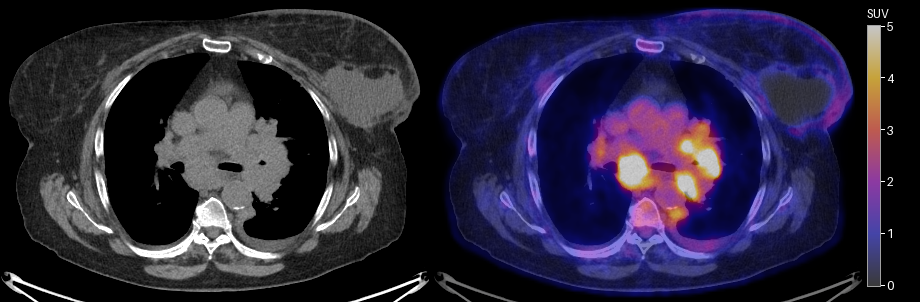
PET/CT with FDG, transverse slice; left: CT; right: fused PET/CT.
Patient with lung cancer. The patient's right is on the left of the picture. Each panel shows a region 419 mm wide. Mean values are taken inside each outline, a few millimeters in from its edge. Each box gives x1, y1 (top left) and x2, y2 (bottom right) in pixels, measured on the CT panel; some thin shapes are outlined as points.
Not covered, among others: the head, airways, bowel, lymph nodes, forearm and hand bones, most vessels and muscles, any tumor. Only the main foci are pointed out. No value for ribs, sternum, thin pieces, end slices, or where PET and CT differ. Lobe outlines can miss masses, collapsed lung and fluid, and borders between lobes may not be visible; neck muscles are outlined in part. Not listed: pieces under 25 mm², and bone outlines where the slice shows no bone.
Chest.
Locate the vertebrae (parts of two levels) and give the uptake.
At x1=197 y1=198 x2=227 y2=228 and x1=198 y1=234 x2=207 y2=240 and x1=217 y1=235 x2=226 y2=240 and x1=195 y1=237 x2=228 y2=252; SUVmean about 2.4.
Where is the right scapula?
At x1=68 y1=192 x2=111 y2=232.
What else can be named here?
Left scapula: x1=317 y1=189 x2=359 y2=230
Right deep back muscles: x1=181 y1=246 x2=205 y2=263; SUVmean about 1.2
Sternum: x1=202 y1=39 x2=230 y2=52
Left lower lobe: x1=240 y1=184 x2=320 y2=248; SUVmean about 0.8
Left ribs: x1=312 y1=93 x2=329 y2=120 and x1=329 y1=140 x2=337 y2=164 and x1=313 y1=188 x2=331 y2=225 and outline 229,225 232,235 243,246 277,256 263,258 245,254 236,247 226,233 226,228
Right lower lobe: x1=106 y1=170 x2=197 y2=243; SUVmean about 0.6
Pulmonary artery: x1=169 y1=103 x2=251 y2=163 and x1=258 y1=173 x2=270 y2=187; SUVmean about 2.3
Left upper lobe: x1=238 y1=61 x2=328 y2=194; SUVmean about 0.5
Right middle lobe: x1=104 y1=146 x2=128 y2=163
Right upper lobe: x1=104 y1=55 x2=207 y2=171; SUVmean about 0.4
Right ribs: x1=105 y1=77 x2=128 y2=108 and x1=95 y1=132 x2=102 y2=157 and x1=96 y1=175 x2=108 y2=210 and outline 194,221 197,222 199,229 185,250 178,254 153,257 139,254 131,248 161,252 175,247 192,232
Aorta: x1=194 y1=97 x2=227 y2=128 and x1=221 y1=180 x2=251 y2=208; SUVmean about 2.2
Left deep back muscles: x1=216 y1=247 x2=246 y2=264; SUVmean about 0.9
There is a focus of increased uptake in the chest, near the midline, next to the pulmonary artery and the right lower lobe (peak over SUV 5, where the scale ends), at x1=186 y1=155 x2=215 y2=187. Focal uptake in the chest, left of the midline, next to the aorta and the left lower lobe, at x1=243 y1=175 x2=264 y2=198: peak over SUV 5, where the scale ends. There is a focus of increased uptake in the chest, left of the midline, next to the pulmonary artery and the left upper lobe (peak over SUV 5, where the scale ends), at x1=248 y1=139 x2=286 y2=177.